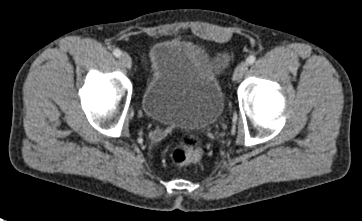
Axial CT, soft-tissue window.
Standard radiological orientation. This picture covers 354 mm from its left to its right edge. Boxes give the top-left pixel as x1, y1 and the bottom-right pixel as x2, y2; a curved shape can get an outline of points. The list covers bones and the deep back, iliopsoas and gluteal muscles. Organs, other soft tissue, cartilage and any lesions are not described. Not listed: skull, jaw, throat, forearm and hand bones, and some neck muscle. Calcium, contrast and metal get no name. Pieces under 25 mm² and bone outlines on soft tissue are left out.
Pelvis.
[{"structure": "left ilium and acetabulum", "location": "x1=237 y1=76 x2=284 y2=144"}, {"structure": "right ilium and acetabulum", "location": "x1=79 y1=70 x2=132 y2=137"}, {"structure": "coccyx or lowest sacrum", "location": "x1=165 y1=179 x2=195 y2=190"}, {"structure": "left femur", "location": "x1=253 y1=90 x2=286 y2=119"}, {"structure": "left gluteus maximus", "location": "x1=204 y1=139 x2=332 y2=197"}, {"structure": "right gluteus maximus", "location": "outline 30,131 54,141 90,148 124,162 149,179 156,192 147,197 90,175 34,166 27,157"}, {"structure": "left gluteus medius", "location": "x1=298 y1=78 x2=338 y2=147"}, {"structure": "right gluteus medius", "location": "x1=24 y1=65 x2=61 y2=137"}, {"structure": "left gluteus minimus", "location": "outline 308,71 312,73 312,89 303,126 292,137 281,137 293,118 301,95 302,78"}, {"structure": "right gluteus minimus", "location": "x1=56 y1=70 x2=90 y2=129"}, {"structure": "left iliopsoas", "location": "x1=250 y1=48 x2=298 y2=77"}, {"structure": "right iliopsoas", "location": "x1=73 y1=41 x2=120 y2=70"}]